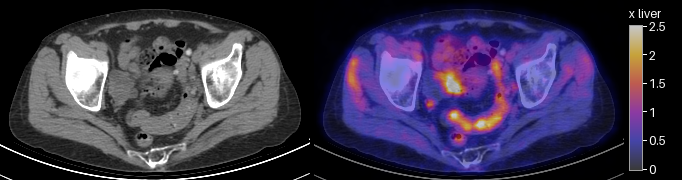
18F-FDG PET/CT, axial view; left: CT; right: fused PET/CT.
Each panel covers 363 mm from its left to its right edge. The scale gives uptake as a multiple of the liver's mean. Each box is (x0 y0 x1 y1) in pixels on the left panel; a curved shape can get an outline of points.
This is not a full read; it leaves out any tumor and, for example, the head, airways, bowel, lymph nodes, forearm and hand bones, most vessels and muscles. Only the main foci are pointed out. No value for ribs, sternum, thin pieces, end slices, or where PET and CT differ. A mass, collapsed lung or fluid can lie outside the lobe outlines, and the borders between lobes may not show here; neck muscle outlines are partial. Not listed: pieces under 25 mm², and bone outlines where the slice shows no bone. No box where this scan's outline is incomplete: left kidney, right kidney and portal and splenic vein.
The slice passes through the pelvis.
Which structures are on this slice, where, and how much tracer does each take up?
[{"structure": "urinary bladder", "location": "(114 74 129 87)"}, {"structure": "left external iliac or femoral artery", "location": "(200 45 206 50)"}, {"structure": "right external iliac or femoral artery", "location": "(90 41 96 46)"}, {"structure": "left external iliac or femoral vein", "location": "(192 49 201 63)"}, {"structure": "right external iliac or femoral vein", "location": "(97 43 106 53)"}, {"structure": "left gluteus maximus", "location": "outline 273,99 274,114 264,125 229,137 206,151 195,154 190,151 199,139 223,122 246,114", "uptake": "mean uptake 0.5 times the liver's"}, {"structure": "right gluteus maximus", "location": "outline 33,103 48,115 81,122 106,135 126,156 118,157 40,130 31,119", "uptake": "mean uptake 0.6 times the liver's"}, {"structure": "left gluteus medius", "location": "(229 50 276 114)", "uptake": "mean uptake 0.7 times the liver's"}, {"structure": "right gluteus medius", "location": "(29 59 57 112)", "uptake": "mean uptake 1.2 times the liver's"}, {"structure": "left gluteus minimus", "location": "outline 250,47 257,50 256,73 239,99 230,104 243,76 246,53", "uptake": "mean uptake 0.7 times the liver's"}, {"structure": "right gluteus minimus", "location": "(49 59 75 105)", "uptake": "mean uptake 0.7 times the liver's"}, {"structure": "left iliopsoas", "location": "(202 32 245 61)", "uptake": "mean uptake 0.6 times the liver's"}, {"structure": "right iliopsoas", "location": "(63 37 101 58)", "uptake": "mean uptake 0.8 times the liver's"}, {"structure": "left ilium and acetabulum", "location": "(202 44 241 107)", "uptake": "mean uptake 0.5 times the liver's"}, {"structure": "right ilium and acetabulum", "location": "(66 52 107 110)", "uptake": "mean uptake 0.5 times the liver's"}, {"structure": "sacrum", "location": "(128 147 171 167)", "uptake": "mean uptake 0.3 times the liver's"}]
There is increased uptake at (131 74 146 92), (161 117 185 128) and (137 112 143 118) (brightest of these: peak above 2.5 times the liver's mean, the top of the scale).